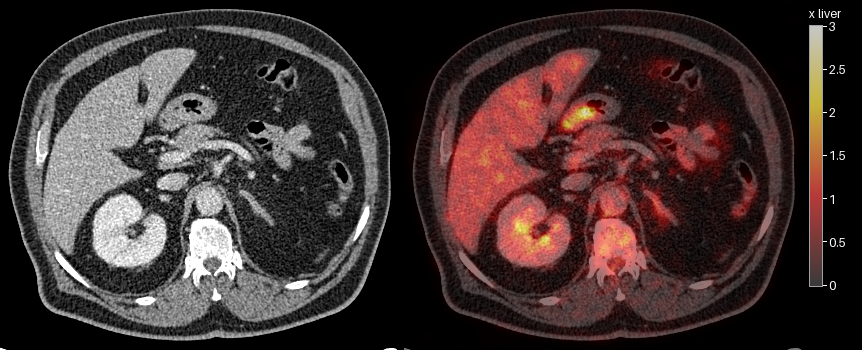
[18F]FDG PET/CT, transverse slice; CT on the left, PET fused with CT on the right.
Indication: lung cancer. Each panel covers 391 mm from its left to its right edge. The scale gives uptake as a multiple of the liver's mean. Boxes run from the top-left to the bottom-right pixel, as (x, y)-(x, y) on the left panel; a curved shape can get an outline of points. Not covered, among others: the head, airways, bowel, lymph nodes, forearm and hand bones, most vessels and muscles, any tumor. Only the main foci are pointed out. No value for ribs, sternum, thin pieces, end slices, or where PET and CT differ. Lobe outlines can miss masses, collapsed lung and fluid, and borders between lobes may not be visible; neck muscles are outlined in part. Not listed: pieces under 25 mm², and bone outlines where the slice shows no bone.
The slice passes through the abdomen.
| Structure | Location | Uptake |
|---|---|---|
| left adrenal gland | (239, 189)-(268, 217) | - |
| right kidney | (93, 194)-(166, 267) | mean uptake 1.1 times the liver's |
| liver | outline (175, 48) (192, 49) (194, 59) (161, 101) (151, 121) (143, 123) (137, 141) (131, 147) (109, 149) (127, 168) (141, 172) (140, 176) (110, 188) (92, 202) (78, 223) (72, 251) (67, 253) (56, 242) (44, 213) (45, 175) (56, 134) (79, 101) (105, 78) (132, 66) (140, 66) (155, 52) | here 0.9 times the whole liver's mean |
| pancreas | (175, 123)-(218, 148) | mean uptake 0.7 times the liver's |
| stomach | (159, 92)-(215, 128) | mean uptake 1.1 times the liver's; within 1 cm of its outline or inside it: peak uptake 2.8 times the liver's mean |
| aorta | (196, 188)-(223, 214) | mean uptake 0.8 times the liver's |
| inferior vena cava | (158, 172)-(188, 190) | mean uptake 0.5 times the liver's |
| portal and splenic vein | outline (210, 140) (237, 143) (249, 152) (252, 159) (249, 161) (231, 148) (221, 147) (198, 148) (186, 159) (172, 164) (159, 159) (165, 152) (197, 148) | mean uptake 0.8 times the liver's |
| left deep back muscles | (221, 275)-(291, 316) | mean uptake 0.2 times the liver's |
| right deep back muscles | (138, 282)-(209, 322) | mean uptake 0.3 times the liver's |
| vertebrae (parts of two levels) | (189, 218)-(235, 284) and (213, 291)-(218, 299) | mean uptake 1.2 times the liver's |
| right ribs | (36, 150)-(46, 162) and (55, 251)-(87, 285) and (184, 260)-(192, 276) and (136, 297)-(154, 304) | - |
| left ribs | (355, 206)-(368, 237) and (233, 252)-(241, 267) and (287, 280)-(308, 288) | - |
On PET there is increased uptake at (113, 223)-(122, 231) and (137, 237)-(143, 242), in or next to the right kidney (highest among them: peak uptake 2.4 times the liver's mean).